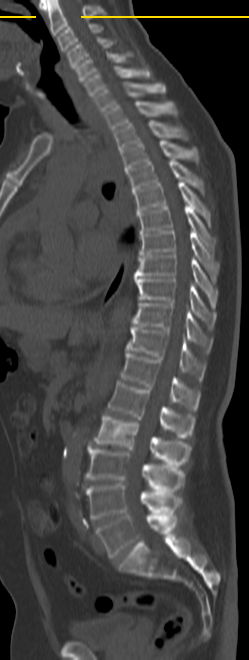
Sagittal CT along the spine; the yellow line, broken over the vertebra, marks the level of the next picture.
The line runs through the body of C2.
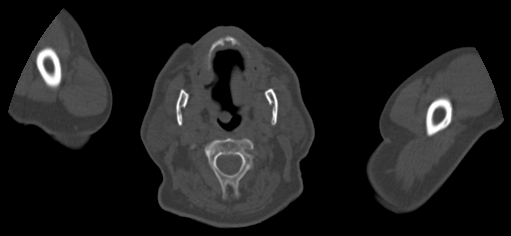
Transverse CT slice, bone window.
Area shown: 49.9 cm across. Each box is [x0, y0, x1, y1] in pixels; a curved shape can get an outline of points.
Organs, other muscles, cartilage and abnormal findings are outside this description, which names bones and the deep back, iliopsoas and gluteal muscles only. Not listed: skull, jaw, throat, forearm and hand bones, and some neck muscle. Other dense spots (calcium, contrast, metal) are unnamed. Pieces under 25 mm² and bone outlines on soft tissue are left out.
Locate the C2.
At [205, 138, 253, 197].
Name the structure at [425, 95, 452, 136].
Left humerus.
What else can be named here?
Right humerus: [36, 46, 61, 90]